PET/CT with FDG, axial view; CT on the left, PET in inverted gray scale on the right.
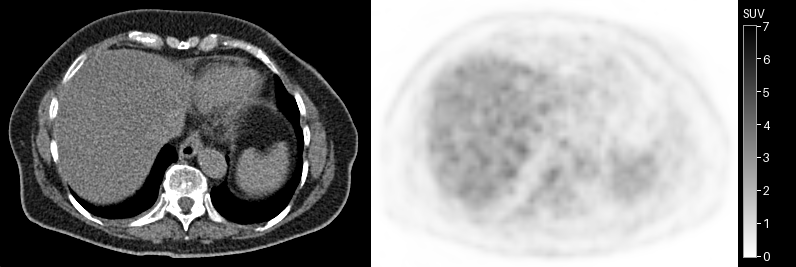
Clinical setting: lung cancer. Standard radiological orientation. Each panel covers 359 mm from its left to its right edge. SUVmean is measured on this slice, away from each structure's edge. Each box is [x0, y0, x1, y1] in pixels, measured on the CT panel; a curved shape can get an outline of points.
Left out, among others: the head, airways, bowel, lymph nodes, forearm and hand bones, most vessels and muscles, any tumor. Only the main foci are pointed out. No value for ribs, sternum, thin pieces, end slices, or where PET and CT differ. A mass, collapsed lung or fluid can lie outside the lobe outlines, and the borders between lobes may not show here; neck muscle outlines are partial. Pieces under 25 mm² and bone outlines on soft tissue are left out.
Lower chest and upper abdomen.
Liver, [54, 49, 192, 203], SUVmean 2.3. Left lower lobe outline 300,161 299,180 284,207 272,217 239,222 224,216 214,206 211,190 224,183 225,192 236,202 247,205 246,210 250,205 256,210 257,204 262,210 262,203 279,197 286,190 298,172 and [293, 121, 302, 157]: SUVmean 0.7, well below the liver. Right lower lobe, outline 167,144 173,147 177,159 164,169 157,197 146,210 133,216 111,219 90,213 74,196 99,208 129,202 144,187 154,161, SUVmean 1.0, below the liver. Left upper lobe at [276, 78, 298, 123]. Spleen [238, 143, 287, 193]: SUVmean 2.0, similar to the liver. The myocardium is at [222, 69, 263, 128], SUVmean 1.2, below the liver. Right ventricle [193, 64, 246, 111]: SUVmean 1.3, below the liver. Aorta, [199, 149, 227, 179], SUVmean 2.0, similar to the liver. Inferior vena cava [159, 117, 184, 142]: SUVmean 1.7, below the liver. Left deep back muscles, [190, 220, 232, 239], SUVmean 0.6. Right deep back muscles, [139, 218, 181, 239], SUVmean 0.8. Sternum: [175, 42, 188, 48]. Vertebrae (parts of two levels) [164, 164, 206, 211] and [171, 211, 203, 230]: SUVmean 2.2. Right ribs at [64, 57, 84, 82] and [50, 100, 56, 119] and [51, 143, 56, 162] and outline 163,194 167,201 158,217 149,222 134,225 135,221 150,213 158,205 and [70, 195, 101, 223]. The left ribs are at [258, 52, 278, 73] and [296, 95, 304, 116] and [304, 127, 309, 145] and [301, 163, 307, 186] and [204, 194, 222, 221] and [256, 208, 289, 230].